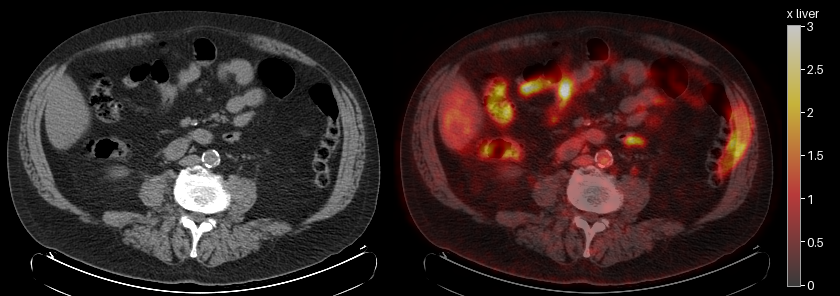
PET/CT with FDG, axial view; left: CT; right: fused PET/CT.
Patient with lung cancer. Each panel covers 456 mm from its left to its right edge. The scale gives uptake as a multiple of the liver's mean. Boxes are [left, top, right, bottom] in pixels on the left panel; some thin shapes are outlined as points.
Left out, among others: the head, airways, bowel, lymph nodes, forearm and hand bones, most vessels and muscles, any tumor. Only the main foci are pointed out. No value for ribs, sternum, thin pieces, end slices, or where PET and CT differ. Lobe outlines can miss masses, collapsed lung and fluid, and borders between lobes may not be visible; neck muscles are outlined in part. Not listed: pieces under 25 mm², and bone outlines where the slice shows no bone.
The slice passes through the abdomen.
[{"structure": "liver", "location": "[44, 77, 89, 149]", "uptake": "here 1.0 times the whole liver's mean"}, {"structure": "aorta", "location": "[202, 150, 219, 167]", "uptake": "about 1.1 x liver"}, {"structure": "IVC", "location": "[180, 155, 198, 164]"}, {"structure": "left paraspinal muscles", "location": "[200, 230, 256, 264]", "uptake": "about 0.3 x liver"}, {"structure": "right paraspinal muscles", "location": "[125, 225, 189, 260]", "uptake": "about 0.3 x liver"}, {"structure": "left psoas muscle", "location": "[228, 177, 254, 217]", "uptake": "about 0.4 x liver"}, {"structure": "right psoas muscle", "location": "[142, 174, 170, 208]", "uptake": "about 0.3 x liver"}, {"structure": "vertebrae (parts of two levels)", "location": "[176, 175, 227, 213] and outline 183,219 191,221 197,228 201,224 209,224 211,227 200,234 195,244 195,256 191,256 193,234 191,229 183,224 and [210, 220, 214, 224]"}]
There is increased uptake outside the named organs at [166, 79, 177, 99], [129, 82, 147, 93], [337, 136, 351, 156] and [235, 138, 246, 142] (brightest of these: peak above the display maximum of 3 x liver). Uptake is also increased at [98, 102, 116, 118] and [102, 87, 109, 97] (brightest of these: up to 2.5 x liver).